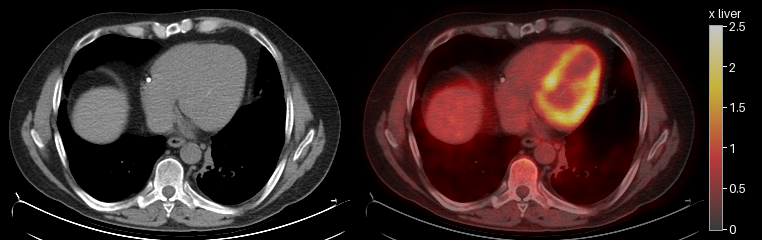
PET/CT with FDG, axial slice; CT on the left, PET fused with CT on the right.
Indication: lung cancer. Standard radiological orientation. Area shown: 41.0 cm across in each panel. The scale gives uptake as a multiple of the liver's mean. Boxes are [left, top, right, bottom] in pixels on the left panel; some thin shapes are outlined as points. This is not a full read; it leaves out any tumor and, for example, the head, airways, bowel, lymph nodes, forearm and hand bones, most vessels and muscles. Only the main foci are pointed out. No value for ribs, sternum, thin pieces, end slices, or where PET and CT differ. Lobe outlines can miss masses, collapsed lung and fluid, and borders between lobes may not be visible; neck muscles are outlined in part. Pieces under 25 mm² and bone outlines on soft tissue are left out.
Level of the lung bases and upper abdomen.
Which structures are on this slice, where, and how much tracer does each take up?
On this slice:
Liver: [71, 86, 128, 143]; mean uptake on this slice 0.8 times the whole liver's mean
Left lower lobe: [197, 103, 286, 203]; mean uptake 0.3 times the liver's
Right lower lobe: [57, 102, 164, 201]; mean uptake 0.3 times the liver's
Right middle lobe: outline 107,35 154,41 158,48 138,60 117,55 102,57 94,65 77,72 65,89 66,72 79,50; mean uptake 0.1 times the liver's
Left upper lobe: [256, 48, 283, 104]
Myocardium: outline 223,45 235,47 245,58 247,75 244,92 236,110 225,122 206,129 201,124 219,116 234,96 241,71 237,55 231,51 223,51 209,62 200,83 186,101 185,112 180,107 179,97 202,59; mean uptake 1.8 times the liver's
Left atrium: [187, 117, 197, 125]
Right atrium: [139, 79, 175, 130]; mean uptake 0.6 times the liver's
Left ventricle: [186, 52, 240, 123]; mean uptake 1.0 times the liver's
Right ventricle: [152, 42, 218, 98]; mean uptake 0.7 times the liver's
Aorta: [180, 143, 201, 163]; mean uptake 0.6 times the liver's
Inferior vena cava: [147, 119, 172, 131]
Left deep back muscles: [173, 204, 213, 222]; mean uptake 0.4 times the liver's
Right deep back muscles: [129, 203, 164, 221]; mean uptake 0.4 times the liver's
Left scapula: [294, 131, 313, 158]
Right scapula: [32, 132, 42, 146]
Sternum: [164, 23, 184, 36]
Vertebrae (parts of two levels): [140, 159, 194, 207] and [164, 204, 173, 211]; mean uptake 0.9 times the liver's
Right ribs: [78, 35, 92, 45] and [54, 82, 60, 110] and [55, 136, 65, 165] and [126, 182, 152, 204] and outline 78,193 83,193 100,203 116,203 126,206 109,210 98,209 87,203
Left ribs: [269, 48, 276, 57] and [285, 97, 292, 136] and outline 280,164 283,164 283,167 276,182 267,195 258,203 265,192 268,182 and outline 185,183 202,199 228,208 232,212 218,212 198,205 185,191